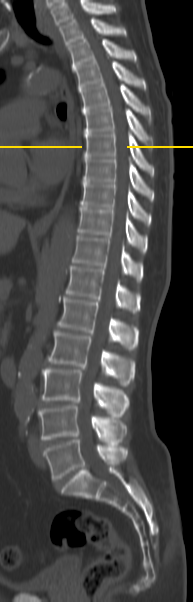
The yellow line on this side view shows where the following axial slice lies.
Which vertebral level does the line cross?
The line crosses the T7 vertebral body.
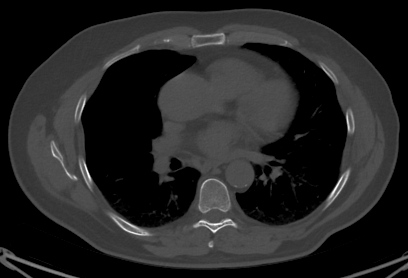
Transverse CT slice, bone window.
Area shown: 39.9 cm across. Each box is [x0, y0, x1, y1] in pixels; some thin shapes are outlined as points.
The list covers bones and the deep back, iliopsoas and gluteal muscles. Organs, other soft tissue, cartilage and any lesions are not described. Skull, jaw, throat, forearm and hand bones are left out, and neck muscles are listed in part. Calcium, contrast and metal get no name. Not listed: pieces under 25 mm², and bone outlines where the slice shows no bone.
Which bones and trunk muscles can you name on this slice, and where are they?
Anatomy:
- T7 vertebra: [198, 178, 229, 213] and [184, 219, 237, 232]
- Left 4th rib: [281, 41, 290, 46]
- Left 5th rib: [321, 63, 338, 84]
- Left 6th rib: [346, 110, 354, 134]
- Left 7th rib: [323, 171, 348, 210]
- Right 4th rib: [102, 47, 138, 69]
- Right 5th rib: [74, 96, 84, 123]
- Right 6th rib: [79, 159, 92, 191]
- Right 7th rib: outline 110,214 153,234 144,236 128,232 119,226
- Sternum: [191, 33, 225, 47]
- Right scapula: [50, 142, 76, 180]
- Left deep back muscles: [218, 229, 264, 250]
- Right deep back muscles: [168, 229, 207, 250]